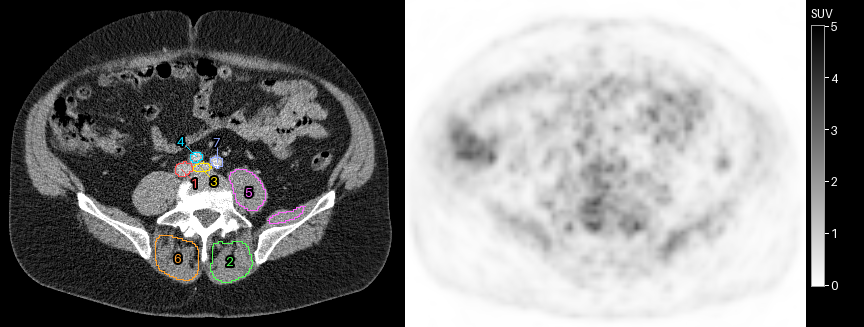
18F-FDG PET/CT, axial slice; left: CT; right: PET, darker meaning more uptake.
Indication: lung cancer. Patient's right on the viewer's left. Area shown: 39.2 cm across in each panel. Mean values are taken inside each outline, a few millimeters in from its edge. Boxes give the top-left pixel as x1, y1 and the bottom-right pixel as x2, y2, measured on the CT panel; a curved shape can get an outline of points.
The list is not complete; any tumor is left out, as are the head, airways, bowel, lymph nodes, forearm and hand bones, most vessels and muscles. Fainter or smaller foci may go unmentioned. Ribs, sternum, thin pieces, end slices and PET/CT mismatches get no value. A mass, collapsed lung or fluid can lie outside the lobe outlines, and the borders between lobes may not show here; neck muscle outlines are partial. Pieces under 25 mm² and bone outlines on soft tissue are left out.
Pelvic level.
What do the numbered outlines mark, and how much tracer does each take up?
1: right common iliac vein
2: left paraspinal muscles, mean SUV 0.8
3: left common iliac vein
4: right common iliac artery
5: left iliopsoas muscle, mean SUV 1.2
6: right paraspinal muscles, mean SUV 0.6
7: left common iliac artery
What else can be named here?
Left gluteus medius: x1=272 y1=211 x2=331 y2=257; mean SUV 0.8
Right gluteus medius: x1=79 y1=214 x2=134 y2=251; mean SUV 0.7
Right psoas muscle: x1=135 y1=172 x2=177 y2=213; mean SUV 1.1
Right iliacus muscle: x1=101 y1=206 x2=135 y2=222
Left iliac bone: outline 330,191 334,191 331,206 279,239 266,259 256,263 259,235 270,227 288,226 299,221; mean SUV 1.7
Right iliac bone: outline 78,192 113,220 143,229 151,248 148,259 141,256 125,234 82,210; mean SUV 1.4
Vertebrae (parts of two levels): x1=179 y1=184 x2=186 y2=196 and outline 203,192 229,192 234,210 251,224 232,226 229,231 220,226 216,228 206,237 206,257 203,260 203,238 191,225 181,230 178,225 158,223 159,217 175,209 179,203 186,203 187,198 and x1=184 y1=229 x2=192 y2=236; mean SUV 1.9